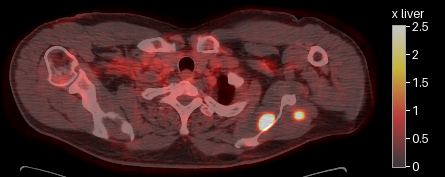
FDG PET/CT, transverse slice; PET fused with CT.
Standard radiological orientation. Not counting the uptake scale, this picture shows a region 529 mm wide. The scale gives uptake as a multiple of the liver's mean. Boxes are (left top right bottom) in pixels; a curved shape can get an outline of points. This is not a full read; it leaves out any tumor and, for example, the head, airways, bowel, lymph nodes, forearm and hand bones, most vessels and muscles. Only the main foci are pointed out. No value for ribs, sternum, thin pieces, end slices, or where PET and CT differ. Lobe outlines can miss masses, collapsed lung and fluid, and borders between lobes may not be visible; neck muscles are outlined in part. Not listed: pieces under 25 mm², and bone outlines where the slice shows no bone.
Level of the thoracic inlet.
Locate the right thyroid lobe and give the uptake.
At (167 53 187 69); mean uptake 0.5 times the liver's.
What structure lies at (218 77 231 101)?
Left upper lobe.
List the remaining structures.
Right humerus: (44 46 77 86); mean uptake 0.5 times the liver's
Left deep back muscles: (189 112 212 133); mean uptake 0.3 times the liver's
Vertebrae (parts of two levels): outline 182,81 195,87 197,94 177,95 175,98 178,102 186,106 192,100 201,100 201,103 189,113 186,119 187,132 181,130 182,121 179,112 170,104 159,102 160,99 173,92 175,85 and (201 104 211 115); mean uptake 0.6 times the liver's
Left ribs: (228 73 243 87) and outline 201,93 222,106 245,104 236,114 224,116 213,111
Left thyroid lobe: (188 53 206 72); mean uptake 0.5 times the liver's
Right rib: (142 86 170 98)
Left scapula: outline 286,94 294,95 295,102 283,106 276,121 258,136 257,143 237,146 236,142 240,138 253,137 276,119 282,97; mean uptake 0.4 times the liver's
Right deep back muscles: (156 108 179 131); mean uptake 0.3 times the liver's
Right clavicle: (137 38 174 51); mean uptake 0.4 times the liver's
Left humerus: (307 46 327 65); mean uptake 0.4 times the liver's
Left clavicle: (197 36 219 52); mean uptake 0.5 times the liver's
Right scapula: outline 78,69 82,70 95,85 96,98 101,110 121,115 132,128 132,138 122,131 123,123 116,123 111,119 103,120 107,132 106,137 93,132 93,118 82,105 81,95 77,92 70,92 68,88 77,77; mean uptake 0.5 times the liver's
There is a focus of increased uptake at the level of the lower neck or upper chest, 11 cm left of the midline, next to the left scapula (peak above 2.5 times the liver's mean, the top of the scale), at (258 114 274 130). Focal uptake at the level of the lower neck or upper chest, 16 cm left of the midline, at (294 111 304 119): peak above 2.5 times the liver's mean, the top of the scale.